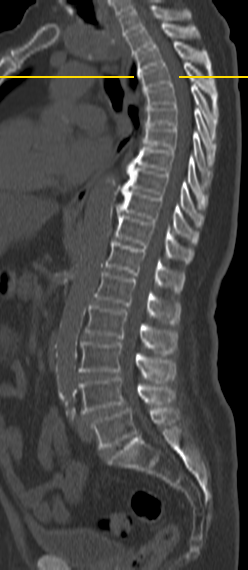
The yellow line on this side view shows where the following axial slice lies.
The line runs through the body of T4.
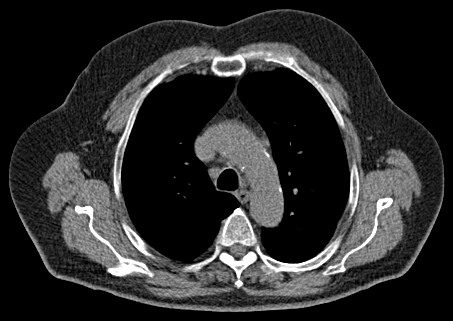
Axial CT, soft-tissue window.
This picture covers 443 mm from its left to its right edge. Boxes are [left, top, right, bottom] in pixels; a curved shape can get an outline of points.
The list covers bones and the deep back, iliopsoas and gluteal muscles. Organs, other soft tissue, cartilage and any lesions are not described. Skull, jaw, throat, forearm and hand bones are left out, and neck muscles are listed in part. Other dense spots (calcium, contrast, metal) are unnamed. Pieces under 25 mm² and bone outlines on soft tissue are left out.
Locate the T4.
At [221, 210, 254, 244] and [220, 255, 256, 277].
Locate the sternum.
At [212, 54, 245, 75].
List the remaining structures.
Right paraspinal muscles: [198, 264, 233, 286]
Part of T5: [244, 252, 254, 258] and [223, 253, 231, 258]
Left scapula: outline 383,198 390,198 392,201 377,215 376,230 372,237 347,256 344,270 330,271 326,274 326,269 339,263 347,253 362,244 371,234 377,202
Left ribs: outline 293,60 323,90 338,114 341,127 338,126 320,93 293,67 and [349, 167, 357, 207] and outline 337,241 333,252 319,264 297,270 274,268 264,261 257,249 258,247 271,259 290,265 315,259
Left paraspinal muscles: [244, 265, 277, 286]
Right ribs: outline 163,72 166,74 150,88 128,131 121,157 119,196 115,183 116,157 126,125 146,89 and [123, 224, 152, 254] and [196, 246, 219, 267]
Right scapula: outline 77,206 91,207 92,227 96,233 121,256 142,262 150,274 142,271 121,275 111,273 109,269 118,264 118,258 93,234 89,217 77,212